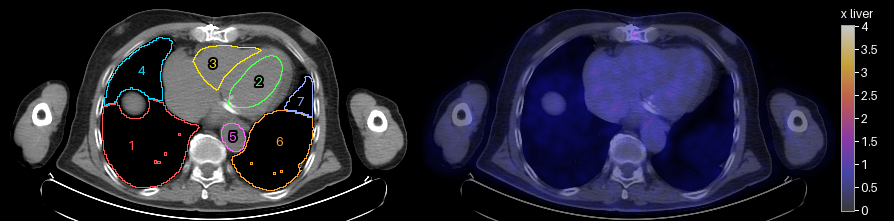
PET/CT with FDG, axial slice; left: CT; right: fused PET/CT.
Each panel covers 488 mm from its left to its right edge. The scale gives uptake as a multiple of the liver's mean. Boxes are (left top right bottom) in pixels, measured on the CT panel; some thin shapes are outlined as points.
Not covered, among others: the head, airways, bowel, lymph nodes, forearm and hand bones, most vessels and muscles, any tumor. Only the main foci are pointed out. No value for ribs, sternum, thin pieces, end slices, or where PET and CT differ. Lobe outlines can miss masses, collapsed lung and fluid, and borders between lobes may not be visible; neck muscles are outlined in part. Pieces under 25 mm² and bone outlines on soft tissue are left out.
Level of the lung bases and upper abdomen.
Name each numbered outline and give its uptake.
1: right lower lobe, mean uptake 0.4 times the liver's
2: left ventricle, mean uptake 0.7 times the liver's
3: right ventricle, mean uptake 0.7 times the liver's
4: right middle lobe, mean uptake 0.4 times the liver's
5: aorta, mean uptake 0.7 times the liver's
6: left lower lobe, mean uptake 0.4 times the liver's
7: left upper lobe
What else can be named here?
Liver: (122 92 144 113)
Myocardium: outline 267,49 277,50 286,57 290,65 289,82 283,95 271,109 257,117 248,118 231,108 249,108 264,101 281,79 281,60 276,55 269,54 252,63 230,88 227,103 221,97 219,88 224,78 238,64; mean uptake 0.6 times the liver's
Right atrium: (163 55 215 119); mean uptake 0.8 times the liver's
Inferior vena cava: (189 113 203 121)
Left deep back muscles: (210 185 255 202); mean uptake 0.3 times the liver's
Right deep back muscles: (163 183 200 201); mean uptake 0.3 times the liver's
Left humerus: (368 110 386 131); mean uptake 0.2 times the liver's
Right humerus: (33 103 51 125); mean uptake 0.2 times the liver's
Sternum: (204 27 229 41)
Vertebrae (parts of three levels): outline 199,134 211,136 221,143 224,148 222,159 217,161 221,150 209,140 201,141 192,151 191,141 and (193 157 218 163) and (193 167 200 173) and (213 168 221 174) and (190 174 223 187) and (202 190 206 198)
Right ribs: (125 43 140 56) and (103 66 113 84) and (96 99 102 115) and (95 130 101 148) and (105 164 118 183) and (142 188 158 195)
Left ribs: (287 44 303 61) and (312 71 318 90) and (314 100 318 115) and (313 126 318 141) and (304 154 313 173) and (262 190 287 198)